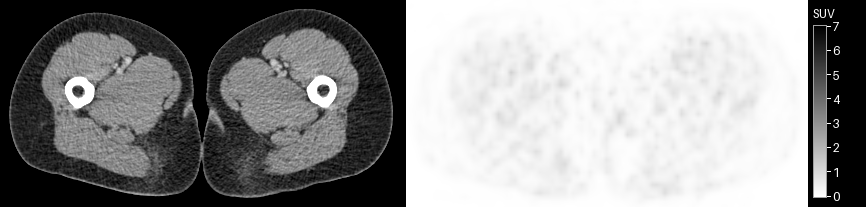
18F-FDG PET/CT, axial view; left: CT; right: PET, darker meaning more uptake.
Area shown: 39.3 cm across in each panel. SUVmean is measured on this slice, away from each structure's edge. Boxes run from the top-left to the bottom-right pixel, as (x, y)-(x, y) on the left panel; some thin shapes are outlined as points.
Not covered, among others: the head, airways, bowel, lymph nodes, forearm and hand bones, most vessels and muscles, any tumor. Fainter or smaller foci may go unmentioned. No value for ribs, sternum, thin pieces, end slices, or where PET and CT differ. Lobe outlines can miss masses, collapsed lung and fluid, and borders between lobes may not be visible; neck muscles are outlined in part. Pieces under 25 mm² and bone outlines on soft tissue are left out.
Upper thighs.
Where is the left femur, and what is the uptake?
At (307, 75)-(336, 107); mean SUV 0.5.
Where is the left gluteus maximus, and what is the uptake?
At (271, 114)-(343, 170); mean SUV 0.3.
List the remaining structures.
Right gluteus maximus: (56, 117)-(146, 173); mean SUV 0.3
Right femur: (65, 76)-(93, 107); mean SUV 0.5